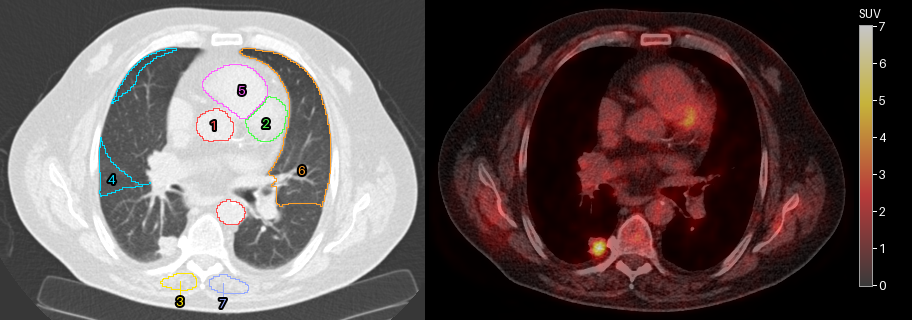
[18F]FDG PET/CT, axial slice (lung window); CT on the left, PET fused with CT on the right.
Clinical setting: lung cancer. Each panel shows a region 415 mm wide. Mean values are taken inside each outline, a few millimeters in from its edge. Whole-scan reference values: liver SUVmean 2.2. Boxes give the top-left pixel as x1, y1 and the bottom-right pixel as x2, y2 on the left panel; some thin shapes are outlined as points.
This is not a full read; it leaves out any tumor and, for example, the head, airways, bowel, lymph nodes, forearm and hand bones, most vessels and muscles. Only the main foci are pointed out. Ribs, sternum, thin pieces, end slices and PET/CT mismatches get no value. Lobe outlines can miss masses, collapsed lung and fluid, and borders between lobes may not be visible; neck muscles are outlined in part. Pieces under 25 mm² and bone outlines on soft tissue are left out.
Thoracic level.
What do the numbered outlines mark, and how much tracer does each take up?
1: aorta, mean SUV 1.7, below the liver
2: heart muscle, mean SUV 2.5, similar to the liver
3: right paraspinal muscles, mean SUV 0.8
4: upper lobe of the right lung
5: right ventricle, mean SUV 1.7, below the liver
6: upper lobe of the left lung, mean SUV 0.5, well below the liver
7: left paraspinal muscles, mean SUV 0.7
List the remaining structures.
Lower lobe of the left lung: x1=234 y1=204 x2=322 y2=269; mean SUV 0.5, well below the liver
Lower lobe of the right lung: x1=100 y1=184 x2=188 y2=263; mean SUV 0.5, well below the liver
Middle lobe of the right lung: x1=102 y1=48 x2=202 y2=183; mean SUV 0.3, well below the liver
Right atrium: x1=166 y1=97 x2=195 y2=135; mean SUV 1.5, below the liver
Pulmonary artery: x1=157 y1=165 x2=190 y2=184 and x1=262 y1=202 x2=276 y2=218; mean SUV 1.6, below the liver
Left scapula: outline 364,195 368,195 369,202 364,208 356,213 351,229 347,235 330,249 325,251 325,248 330,243 340,239 347,231 353,221 353,209
Right scapula: outline 51,165 59,173 66,186 73,211 84,221 85,225 71,213 64,189 51,179
Sternum: x1=211 y1=33 x2=242 y2=45
Vertebrae (parts of two levels): x1=185 y1=214 x2=224 y2=257 and x1=188 y1=261 x2=198 y2=267 and x1=186 y1=264 x2=222 y2=281 and x1=211 y1=264 x2=221 y2=267; mean SUV 2.0
Right ribs: x1=128 y1=49 x2=147 y2=67 and x1=91 y1=128 x2=99 y2=175 and x1=94 y1=218 x2=118 y2=258 and outline 180,240 188,253 187,259 169,273 149,274 151,270 167,266 180,257 182,254 182,249 179,246
Left ribs: x1=299 y1=57 x2=315 y2=78 and x1=331 y1=151 x2=338 y2=201 and outline 320,234 318,244 307,261 295,272 282,277 283,274 293,269 297,258 and x1=221 y1=252 x2=237 y2=273
There is a focus of increased uptake in the chest, right of the midline, next to the lower lobe of the right lung and a right rib (SUV up to 6.8 here), at x1=162 y1=240 x2=177 y2=256.